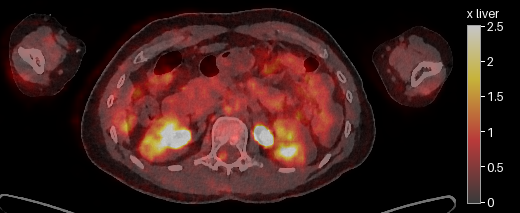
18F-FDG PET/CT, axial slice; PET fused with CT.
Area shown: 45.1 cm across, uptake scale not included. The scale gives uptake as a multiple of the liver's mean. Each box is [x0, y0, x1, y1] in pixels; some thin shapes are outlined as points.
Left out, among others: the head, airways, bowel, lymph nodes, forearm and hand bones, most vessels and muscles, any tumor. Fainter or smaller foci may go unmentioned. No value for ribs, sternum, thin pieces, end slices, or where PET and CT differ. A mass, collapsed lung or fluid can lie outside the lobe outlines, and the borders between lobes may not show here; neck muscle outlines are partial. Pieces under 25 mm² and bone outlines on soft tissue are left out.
The slice passes through the abdomen.
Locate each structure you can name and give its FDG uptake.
Left kidney [275, 119, 317, 164]: mean uptake 1.1 times the liver's. The right kidney is at [140, 119, 188, 161], mean uptake 1.6 times the liver's. The liver is at [114, 82, 133, 141] and [201, 44, 222, 50]. The pancreas is at [183, 77, 225, 104], mean uptake 0.8 times the liver's. The stomach is at [200, 48, 254, 75], mean uptake 0.4 times the liver's. Aorta, [229, 96, 246, 113], mean uptake 0.9 times the liver's. Inferior vena cava, [197, 99, 217, 115], mean uptake 0.7 times the liver's. Left deep back muscles, [232, 166, 298, 193], mean uptake 0.2 times the liver's. Right deep back muscles, [154, 168, 225, 191], mean uptake 0.3 times the liver's. Left psoas at [251, 135, 256, 150]. The right psoas is at [203, 140, 207, 148]. Left humerus [412, 61, 441, 86]: mean uptake 0.2 times the liver's. Right humerus [18, 45, 45, 73]: mean uptake 0.3 times the liver's. Vertebra, [194, 117, 262, 173], mean uptake 0.6 times the liver's. Right ribs: [134, 51, 147, 62] and [117, 75, 124, 87] and [108, 95, 113, 107] and [111, 126, 116, 142] and [131, 155, 142, 168] and [168, 165, 182, 170]. Left ribs: [320, 49, 327, 57] and [337, 71, 345, 82] and [346, 91, 351, 102] and [345, 122, 350, 136] and [319, 154, 330, 167] and [279, 168, 293, 172].
On PET there is increased uptake at [280, 147, 295, 156], in or next to the left kidney (peak above 2.5 times the liver's mean, the top of the scale). Increased uptake in or close to the right kidney lies at [156, 123, 190, 149]; peak above 2.5 times the liver's mean, the top of the scale.
There is also increased uptake at [254, 126, 273, 145] (peak above 2.5 times the liver's mean, the top of the scale).